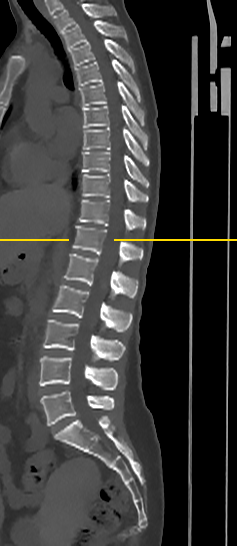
Sagittal CT along the spine; the yellow line, broken over the vertebra, marks the level of the next picture.
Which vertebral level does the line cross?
Level: T12.
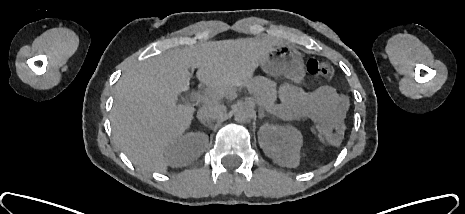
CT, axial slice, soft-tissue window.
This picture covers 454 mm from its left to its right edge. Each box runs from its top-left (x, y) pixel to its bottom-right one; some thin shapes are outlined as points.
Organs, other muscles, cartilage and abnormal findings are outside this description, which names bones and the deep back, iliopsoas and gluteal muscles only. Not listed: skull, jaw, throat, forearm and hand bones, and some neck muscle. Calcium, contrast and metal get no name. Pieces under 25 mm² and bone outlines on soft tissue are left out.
[{"structure": "T12", "location": "(211, 124) to (254, 180)"}, {"structure": "left rib 6", "location": "(306, 40) to (321, 49)"}, {"structure": "left rib 7", "location": "(340, 61) to (350, 74)"}, {"structure": "left rib 8", "location": "(354, 90) to (361, 100)"}, {"structure": "left rib 9", "location": "(355, 113) to (359, 129)"}, {"structure": "left rib 10", "location": "(334, 147) to (347, 165)"}, {"structure": "left rib 11", "location": "(297, 173) to (313, 180)"}, {"structure": "right rib 6", "location": "(140, 44) to (159, 59)"}, {"structure": "right rib 7", "location": "(111, 70) to (120, 83)"}, {"structure": "right rib 8", "location": "(106, 96) to (111, 109)"}, {"structure": "right rib 9", "location": "(105, 120) to (110, 134)"}, {"structure": "right rib 10", "location": "(120, 153) to (133, 169)"}, {"structure": "right rib 11", "location": "(152, 173) to (167, 180)"}, {"structure": "right rib 12", "location": "(205, 153) to (209, 162)"}, {"structure": "left humerus", "location": "(415, 63) to (435, 82)"}, {"structure": "right humerus", "location": "(27, 54) to (46, 74)"}, {"structure": "left paraspinal muscles", "location": "(235, 170) to (294, 194)"}, {"structure": "right paraspinal muscles", "location": "(169, 170) to (228, 192)"}]